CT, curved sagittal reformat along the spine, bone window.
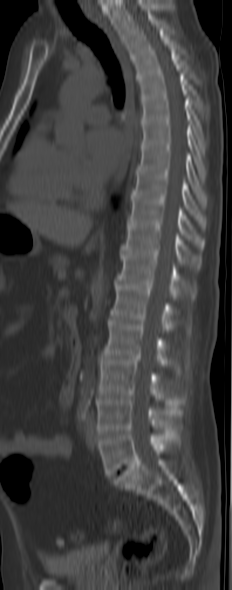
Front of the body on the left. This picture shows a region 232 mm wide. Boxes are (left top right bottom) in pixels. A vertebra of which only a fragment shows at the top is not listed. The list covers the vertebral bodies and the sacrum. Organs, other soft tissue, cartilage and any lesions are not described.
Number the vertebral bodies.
The vertebral bodies shown are:
- T1: (109 4 125 20)
- T2: (117 20 137 36)
- T3: (127 35 148 55)
- T4: (136 54 158 76)
- T5: (141 75 164 99)
- T6: (143 100 169 119)
- T7: (144 125 169 144)
- T8: (141 148 169 170)
- T9: (136 175 168 199)
- T10: (130 200 163 224)
- T11: (124 229 160 254)
- T12: (118 259 155 284)
- L1: (111 285 148 319)
- L2: (105 324 142 354)
- L3: (100 360 136 394)
- L4: (97 400 131 429)
- L5: (98 435 135 474)
- Sacrum and coccyx: (115 455 203 579)